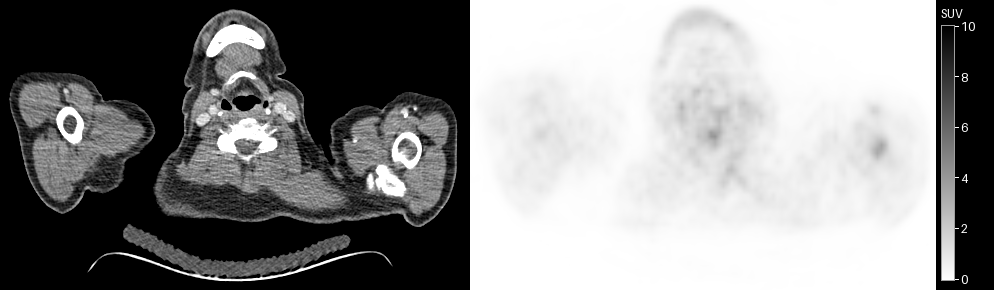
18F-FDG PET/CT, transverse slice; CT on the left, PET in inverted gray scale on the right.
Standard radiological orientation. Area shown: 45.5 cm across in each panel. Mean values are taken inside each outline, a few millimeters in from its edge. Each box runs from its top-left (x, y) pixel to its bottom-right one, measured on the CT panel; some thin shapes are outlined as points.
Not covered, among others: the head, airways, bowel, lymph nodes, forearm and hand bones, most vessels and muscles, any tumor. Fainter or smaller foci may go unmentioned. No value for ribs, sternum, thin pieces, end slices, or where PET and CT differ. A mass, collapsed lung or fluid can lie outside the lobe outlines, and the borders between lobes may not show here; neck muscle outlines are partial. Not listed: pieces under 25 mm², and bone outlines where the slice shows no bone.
Level of the lower cervical spine.
Left deep back muscles (part) (254, 157) to (281, 185): SUVmean about 1.5. The right deep back muscles (part) are at (208, 155) to (238, 180), SUVmean about 1.1. Left clavicle: (368, 176) to (373, 188). Left humerus (392, 131) to (420, 168): SUVmean about 2.2. Right humerus, (57, 106) to (83, 144), SUVmean about 1.0. Left scapula (376, 165) to (404, 196): SUVmean about 0.6. The cervical vertebrae (parts of three levels) are at (240, 118) to (255, 124) and (220, 125) to (276, 140) and (219, 137) to (235, 147) and (260, 138) to (276, 147) and (219, 143) to (235, 153) and (259, 143) to (276, 151), SUVmean about 2.1.